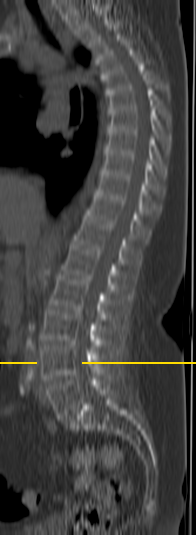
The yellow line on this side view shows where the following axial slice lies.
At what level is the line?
The line crosses the L4 vertebral body.
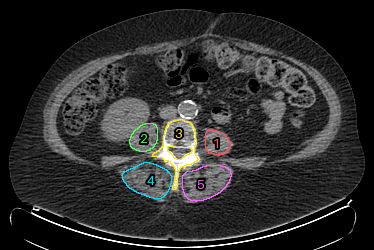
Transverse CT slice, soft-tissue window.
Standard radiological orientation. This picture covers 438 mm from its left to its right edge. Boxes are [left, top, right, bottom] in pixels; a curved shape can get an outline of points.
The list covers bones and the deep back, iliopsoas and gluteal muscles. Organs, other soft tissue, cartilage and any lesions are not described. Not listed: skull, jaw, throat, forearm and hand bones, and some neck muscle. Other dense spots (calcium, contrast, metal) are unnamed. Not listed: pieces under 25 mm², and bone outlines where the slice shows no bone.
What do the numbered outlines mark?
1: left psoas muscle
2: right psoas muscle
3: L4
4: right paraspinal muscles
5: left paraspinal muscles